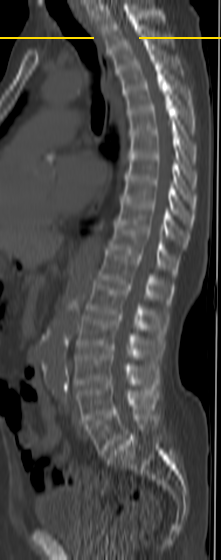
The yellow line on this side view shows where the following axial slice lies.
The line crosses the T2 vertebral body.
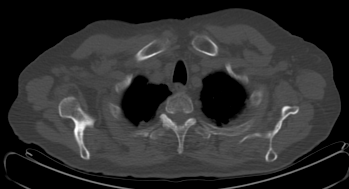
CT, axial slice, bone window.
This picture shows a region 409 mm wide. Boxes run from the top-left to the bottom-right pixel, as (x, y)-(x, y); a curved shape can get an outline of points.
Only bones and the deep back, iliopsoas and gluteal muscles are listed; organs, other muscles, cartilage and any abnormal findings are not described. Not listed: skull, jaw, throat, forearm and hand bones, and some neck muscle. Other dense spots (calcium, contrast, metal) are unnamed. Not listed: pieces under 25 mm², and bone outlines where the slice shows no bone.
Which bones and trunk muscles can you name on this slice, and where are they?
T2 vertebra at (166, 93)-(192, 113) and outline (193, 120) (194, 123) (184, 134) (182, 150) (178, 152) (178, 138) (168, 124) (182, 126) (186, 122). The part of T3 is at (196, 127)-(209, 137) and (150, 129)-(162, 138) and (166, 118)-(172, 123). Left 1st rib at (226, 64)-(247, 82). Left 2nd rib: (250, 92)-(260, 106). Left 3rd rib: outline (197, 118) (218, 128) (233, 128) (248, 122) (249, 125) (245, 130) (235, 135) (226, 135) (212, 133). Right 1st rib at (116, 76)-(131, 92). Right 2nd rib at (111, 104)-(120, 118). Right 3rd rib: (139, 131)-(147, 135). Left clavicle at (194, 37)-(219, 56). Right clavicle at (134, 41)-(164, 62). The left scapula is at outline (284, 105) (296, 105) (298, 110) (283, 120) (272, 142) (276, 158) (267, 160) (265, 156) (269, 140) (264, 136) (246, 136) (271, 129). The right scapula is at (58, 96)-(95, 158). Left deep back muscles at (186, 131)-(209, 151). Right deep back muscles: (151, 131)-(175, 152).